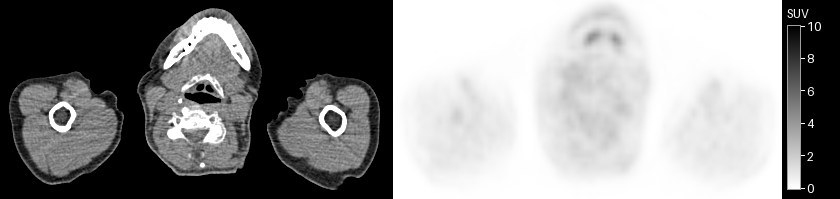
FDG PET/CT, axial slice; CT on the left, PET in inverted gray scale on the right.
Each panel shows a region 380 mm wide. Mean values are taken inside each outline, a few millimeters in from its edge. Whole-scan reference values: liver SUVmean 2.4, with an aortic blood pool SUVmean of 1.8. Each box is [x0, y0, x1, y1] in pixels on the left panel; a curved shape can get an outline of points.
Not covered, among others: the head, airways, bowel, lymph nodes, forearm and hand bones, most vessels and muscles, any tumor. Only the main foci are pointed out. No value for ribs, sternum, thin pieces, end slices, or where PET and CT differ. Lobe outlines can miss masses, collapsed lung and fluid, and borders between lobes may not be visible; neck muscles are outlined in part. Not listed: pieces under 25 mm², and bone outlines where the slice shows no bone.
Level of the middle cervical spine.
Left paraspinal muscles (part): [205, 147, 215, 157]. Left humerus, [319, 105, 346, 137], mean SUV 0.9. Right humerus, [49, 101, 75, 132], mean SUV 1.3. Cervical vertebrae (parts of two levels) [168, 107, 225, 137] and [203, 129, 224, 142]: mean SUV 2.0.
A focus of increased uptake lies at the level of the middle of the neck, over 4 cm in front of the spine, near the midline, at [194, 33, 205, 42]; SUV up to 4.2 here.